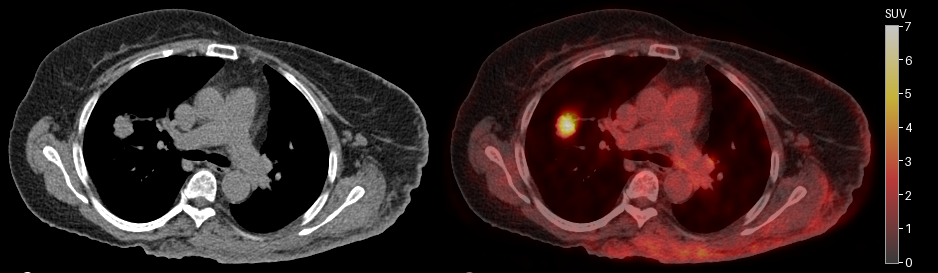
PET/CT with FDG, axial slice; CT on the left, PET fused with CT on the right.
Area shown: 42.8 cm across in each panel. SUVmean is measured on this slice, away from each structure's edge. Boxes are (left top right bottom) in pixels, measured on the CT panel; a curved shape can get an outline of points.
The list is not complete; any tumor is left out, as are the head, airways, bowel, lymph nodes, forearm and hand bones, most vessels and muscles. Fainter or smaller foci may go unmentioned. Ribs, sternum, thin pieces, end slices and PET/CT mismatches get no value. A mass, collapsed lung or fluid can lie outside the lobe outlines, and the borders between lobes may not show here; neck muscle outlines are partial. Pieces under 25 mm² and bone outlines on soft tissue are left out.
Thoracic level.
[{"structure": "left lower lobe", "location": "(230 204 279 232)"}, {"structure": "right lower lobe", "location": "outline 175,187 180,187 166,211 152,220 126,220 110,209 132,210 151,204"}, {"structure": "left upper lobe", "location": "(243 67 328 227)", "uptake": "SUVmean 0.7"}, {"structure": "right upper lobe", "location": "(84 56 222 209)", "uptake": "SUVmean 0.6"}, {"structure": "aorta", "location": "(195 87 225 118) and (221 171 249 201)", "uptake": "SUVmean 1.8"}, {"structure": "pulmonary artery", "location": "outline 240,88 246,88 254,95 248,137 265,175 260,183 252,183 244,175 226,141 192,146 186,140 190,131 222,115 230,96", "uptake": "SUVmean 1.9"}, {"structure": "left deep back muscles", "location": "(201 219 231 240)", "uptake": "SUVmean 1.6"}, {"structure": "right deep back muscles", "location": "(167 216 192 235)", "uptake": "SUVmean 1.0"}, {"structure": "left scapula", "location": "outline 357,186 364,191 357,200 310,232 299,233 305,228 320,224 344,203 352,189"}, {"structure": "right scapula", "location": "outline 45,147 51,147 56,151 71,185 87,201 76,195 67,184 62,170 45,156 43,152"}, {"structure": "sternum", "location": "(207 44 237 58)"}, {"structure": "vertebra", "location": "(186 171 216 200) and (184 205 214 226)", "uptake": "SUVmean 1.9"}, {"structure": "right ribs", "location": "(132 53 161 67) and (80 96 95 132) and (73 147 86 186) and outline 182,194 185,201 181,210 162,225 143,231 116,226 95,206 95,201 115,218 130,224 143,224 167,214 180,202"}, {"structure": "left ribs", "location": "(284 73 322 120) and (329 151 336 181) and (301 195 326 224)"}]
A focus of increased uptake lies in the right lung field, in or next to the right upper lobe, at (117 113 134 134); peak SUV 6.9 in this picture.